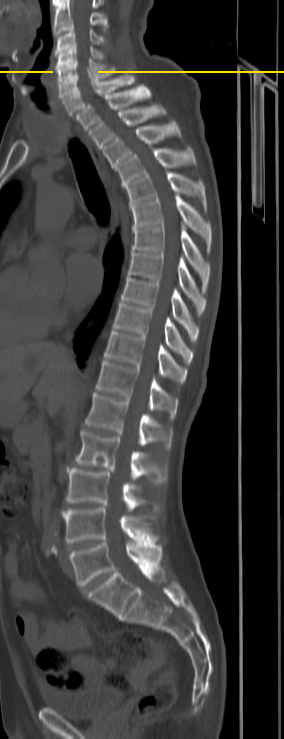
Sagittal CT along the spine; the yellow line, broken over the vertebra, marks the level of the next picture.
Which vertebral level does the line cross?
The slice is at C5.
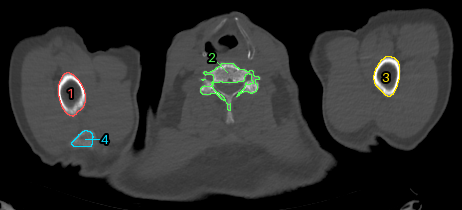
Axial CT, bone window.
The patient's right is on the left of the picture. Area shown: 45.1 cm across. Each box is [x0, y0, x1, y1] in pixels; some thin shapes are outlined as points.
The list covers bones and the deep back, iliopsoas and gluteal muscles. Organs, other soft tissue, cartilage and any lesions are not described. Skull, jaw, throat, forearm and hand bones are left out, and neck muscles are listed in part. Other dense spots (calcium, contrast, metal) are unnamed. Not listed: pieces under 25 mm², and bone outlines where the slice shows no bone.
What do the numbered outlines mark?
1: right humerus
2: C5 vertebra
3: left humerus
4: right scapula
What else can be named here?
Part of C6: [222, 94, 234, 103] and [226, 111, 233, 122] and [203, 80, 211, 85]